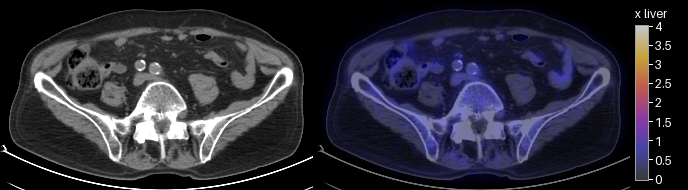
18F-FDG PET/CT, axial view; left: CT; right: fused PET/CT.
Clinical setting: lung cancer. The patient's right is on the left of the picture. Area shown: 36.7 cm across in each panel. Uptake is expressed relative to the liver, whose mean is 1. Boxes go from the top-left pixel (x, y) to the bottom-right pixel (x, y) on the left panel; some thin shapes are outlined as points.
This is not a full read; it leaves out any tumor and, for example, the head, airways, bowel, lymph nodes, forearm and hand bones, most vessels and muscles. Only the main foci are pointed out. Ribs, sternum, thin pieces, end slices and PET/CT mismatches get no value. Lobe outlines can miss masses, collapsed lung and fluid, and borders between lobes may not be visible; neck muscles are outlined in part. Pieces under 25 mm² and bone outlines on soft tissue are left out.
Pelvic level.
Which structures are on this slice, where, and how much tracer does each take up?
Structures:
Left common iliac artery: (149, 63) to (162, 74)
Right common iliac artery: (135, 60) to (144, 70)
Left common iliac vein: (143, 73) to (161, 80)
Right common iliac vein: (132, 74) to (144, 86)
Left deep back muscles: (168, 142) to (196, 167); mean uptake 0.4 times the liver's
Right deep back muscles: (123, 142) to (157, 168); mean uptake 0.4 times the liver's
Left gluteus medius: outline (282, 92) (282, 101) (269, 115) (222, 149) (216, 149) (223, 133) (235, 121); mean uptake 0.3 times the liver's
Right gluteus medius: outline (43, 97) (50, 98) (89, 122) (101, 136) (104, 147) (101, 149) (59, 119) (44, 104); mean uptake 0.3 times the liver's
Left psoas: (190, 75) to (216, 102); mean uptake 0.3 times the liver's
Left iliacus: outline (255, 97) (256, 99) (254, 101) (242, 108) (224, 114) (217, 114) (235, 102)
Right psoas: (101, 83) to (124, 104); mean uptake 0.3 times the liver's
Right iliacus: (85, 104) to (100, 111)
Left ilium: outline (283, 68) (289, 69) (292, 74) (290, 83) (271, 99) (230, 121) (217, 138) (209, 159) (201, 162) (200, 146) (211, 121) (256, 103); mean uptake 0.5 times the liver's
Right ilium: outline (38, 72) (48, 76) (76, 105) (109, 118) (113, 134) (121, 147) (118, 161) (109, 156) (102, 134) (87, 117) (36, 87) (34, 79); mean uptake 0.6 times the liver's
Sacrum: (189, 120) to (210, 133) and (112, 119) to (129, 133) and (176, 123) to (185, 128)
Vertebra: (126, 82) to (185, 120) and outline (150, 126) (156, 135) (163, 137) (163, 156) (161, 155) (161, 144) (158, 140) (147, 138) (141, 141) (142, 133) and (167, 127) to (181, 138); mean uptake 0.6 times the liver's